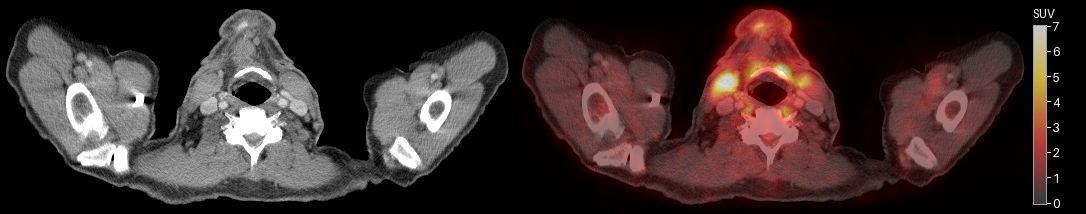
PET/CT with FDG, axial view; CT on the left, PET fused with CT on the right.
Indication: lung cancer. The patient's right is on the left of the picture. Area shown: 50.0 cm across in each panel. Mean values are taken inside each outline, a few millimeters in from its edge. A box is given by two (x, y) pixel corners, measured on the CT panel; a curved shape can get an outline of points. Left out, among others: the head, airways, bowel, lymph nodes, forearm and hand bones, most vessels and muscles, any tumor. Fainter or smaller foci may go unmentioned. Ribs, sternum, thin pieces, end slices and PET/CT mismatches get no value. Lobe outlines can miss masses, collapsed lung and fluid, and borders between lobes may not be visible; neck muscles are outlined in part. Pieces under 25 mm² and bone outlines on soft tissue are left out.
The slice passes through the lower neck.
The left paraspinal muscles (part) are at (261, 149)-(283, 174), mean SUV 1.1. Right paraspinal muscles (part) (217, 149)-(243, 173): mean SUV 1.5. Right clavicle at (114, 146)-(129, 171). The left humerus is at (419, 91)-(450, 133), mean SUV 1.1. The right humerus is at (66, 83)-(107, 141), mean SUV 1.2. The left scapula is at (390, 137)-(421, 168), mean SUV 0.9. Right scapula (77, 142)-(114, 166): mean SUV 1.1. Cervical vertebrae (parts of two levels), (229, 109)-(279, 133) and (223, 124)-(242, 139) and (269, 127)-(280, 133) and outline (268, 134) (280, 134) (280, 139) (266, 143) (257, 154) (256, 162) (253, 165) (251, 154) (243, 144) (232, 143) (228, 140) (228, 138) (239, 138) (254, 149) (263, 142), mean SUV 1.7.
An area of increased uptake lies in the lower neck, right of the midline, in front of the spine, covering (194, 60)-(295, 116); peak above the display maximum of SUV 7. A focus of increased uptake lies in the lower neck, left of the midline, next to the spine, at (262, 104)-(276, 117); SUV up to 4.6 here. Focal uptake in the lower neck, near the midline, in front of the spine, at (236, 20)-(256, 35): SUV up to 4.1 here. Uptake next to a vertebra can come from degenerative change or muscle, though infection, inflammation or a tumor can look alike.